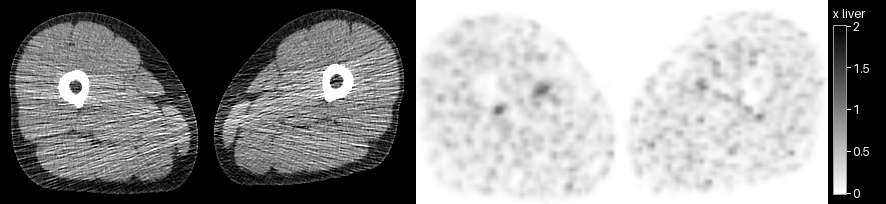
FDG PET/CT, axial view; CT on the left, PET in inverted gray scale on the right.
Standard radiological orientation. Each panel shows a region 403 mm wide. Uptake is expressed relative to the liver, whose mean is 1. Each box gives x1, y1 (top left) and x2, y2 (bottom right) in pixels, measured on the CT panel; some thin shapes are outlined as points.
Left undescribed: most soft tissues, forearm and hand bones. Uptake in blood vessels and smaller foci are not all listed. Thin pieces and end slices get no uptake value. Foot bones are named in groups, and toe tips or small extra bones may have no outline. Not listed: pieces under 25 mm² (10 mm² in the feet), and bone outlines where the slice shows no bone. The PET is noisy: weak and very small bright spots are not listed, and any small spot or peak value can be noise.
Thighs.
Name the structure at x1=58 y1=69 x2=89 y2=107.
Right femur, mean uptake 0.1 times the liver's.
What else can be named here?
Left femur: x1=322 y1=64 x2=353 y2=101; mean uptake 0.1 times the liver's